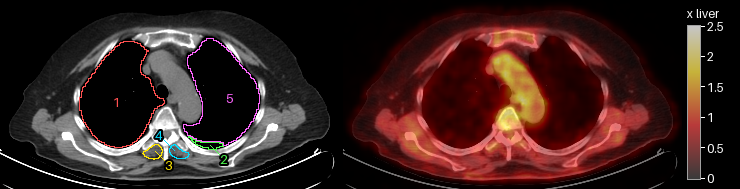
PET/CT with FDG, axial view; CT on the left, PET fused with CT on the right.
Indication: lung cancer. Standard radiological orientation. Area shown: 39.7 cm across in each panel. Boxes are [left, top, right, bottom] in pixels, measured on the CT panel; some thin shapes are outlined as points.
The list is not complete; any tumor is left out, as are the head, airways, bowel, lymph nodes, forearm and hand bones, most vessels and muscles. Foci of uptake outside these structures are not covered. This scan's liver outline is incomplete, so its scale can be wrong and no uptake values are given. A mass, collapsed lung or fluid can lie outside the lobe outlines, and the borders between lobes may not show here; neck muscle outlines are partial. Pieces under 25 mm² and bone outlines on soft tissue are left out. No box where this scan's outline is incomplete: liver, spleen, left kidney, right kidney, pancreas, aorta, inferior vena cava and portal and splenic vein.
Chest.
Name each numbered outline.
1: right upper lobe
2: left lower lobe
3: right deep back muscles
4: left deep back muscles
5: left upper lobe
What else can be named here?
Left scapula: outline 269,124 275,124 277,126 276,129 270,130 256,145 241,151 235,157 233,165 226,165 223,163 242,149 258,142 264,136
Right scapula: outline 63,132 70,132 76,145 83,151 98,155 115,164 118,168 111,169 104,160 85,154 77,149 69,139 62,137
Sternum: [146, 29, 192, 45]
Vertebrae (parts of two levels): [153, 107, 177, 129] and outline 156,132 165,140 167,140 173,132 177,139 186,146 186,150 183,150 178,145 178,141 173,139 169,141 156,139 149,147 143,149 142,147 147,142 154,140 153,137 and [156, 140, 173, 159]
Right ribs: [96, 42, 114, 65] and [74, 88, 79, 104] and [75, 116, 84, 129] and outline 152,125 153,130 142,145 135,150 119,155 101,151 90,142 95,141 117,150 130,147 145,137
Left ribs: [226, 43, 240, 61] and [259, 81, 264, 97] and [255, 109, 263, 123] and outline 178,128 194,145 204,150 218,150 246,137 237,147 223,154 204,154 191,149 178,133